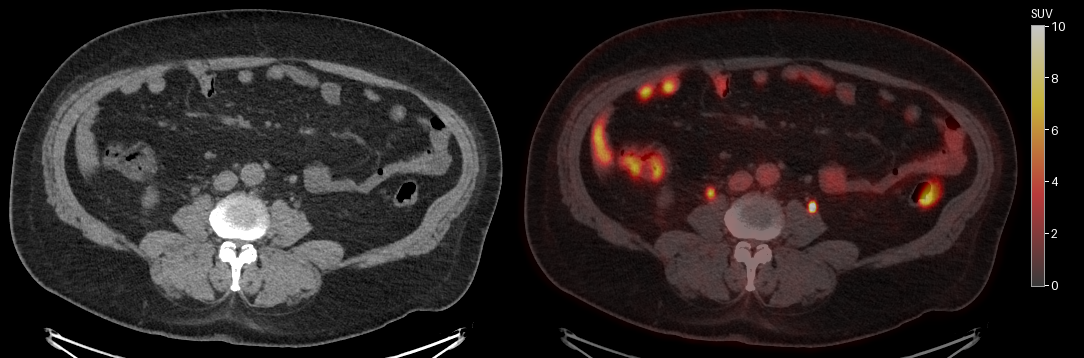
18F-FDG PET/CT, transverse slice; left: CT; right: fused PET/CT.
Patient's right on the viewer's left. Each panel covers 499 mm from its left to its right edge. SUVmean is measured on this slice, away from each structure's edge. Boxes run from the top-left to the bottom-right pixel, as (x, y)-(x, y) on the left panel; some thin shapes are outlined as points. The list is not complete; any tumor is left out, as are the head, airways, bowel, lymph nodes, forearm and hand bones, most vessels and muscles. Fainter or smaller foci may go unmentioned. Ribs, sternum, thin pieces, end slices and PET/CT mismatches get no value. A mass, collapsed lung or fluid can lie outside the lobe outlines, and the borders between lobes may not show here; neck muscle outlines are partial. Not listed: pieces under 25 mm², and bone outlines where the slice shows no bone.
The slice passes through the abdomen.
Right kidney at (142, 190)-(158, 207). The liver is at (76, 124)-(98, 175), no mean, as the focus overlaps it. Aorta (240, 164)-(264, 184): SUVmean 1.9. The inferior vena cava is at (214, 171)-(236, 190), SUVmean 1.6. The left deep back muscles are at (243, 256)-(315, 305), SUVmean 0.5. The right deep back muscles are at (155, 254)-(229, 299), SUVmean 0.5. Left psoas (271, 202)-(306, 244): SUVmean 0.4. Right psoas (174, 197)-(210, 239): SUVmean 0.5. Vertebrae (parts of two levels) outline (217, 209) (230, 228) (261, 233) (249, 239) (219, 235) (210, 221) (211, 214) and (221, 242)-(233, 252) and (247, 245)-(255, 259) and outline (227, 248) (236, 258) (247, 250) (251, 254) (251, 260) (240, 266) (236, 290) (231, 288) (232, 266) (229, 261) (222, 259) (223, 252): SUVmean 0.7.
Focal uptake at the edge of the liver, at (78, 123)-(95, 162): peak SUV 6.8 in this picture.
There is increased uptake outside the named organs at (404, 182)-(424, 206), (108, 154)-(126, 176), (146, 80)-(159, 93) and (125, 86)-(137, 99) (brightest of these: peak SUV 8.2 in this picture). Uptake is also increased at (134, 157)-(147, 178) and (293, 201)-(301, 212) (brightest of these: peak above SUV 10, the top of the scale).